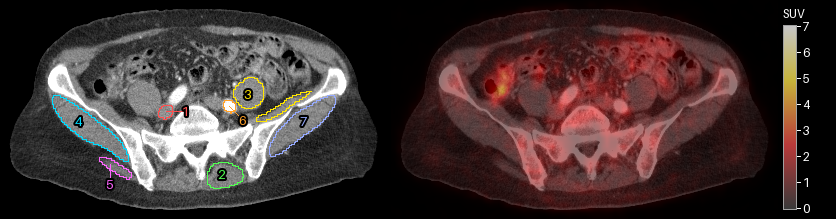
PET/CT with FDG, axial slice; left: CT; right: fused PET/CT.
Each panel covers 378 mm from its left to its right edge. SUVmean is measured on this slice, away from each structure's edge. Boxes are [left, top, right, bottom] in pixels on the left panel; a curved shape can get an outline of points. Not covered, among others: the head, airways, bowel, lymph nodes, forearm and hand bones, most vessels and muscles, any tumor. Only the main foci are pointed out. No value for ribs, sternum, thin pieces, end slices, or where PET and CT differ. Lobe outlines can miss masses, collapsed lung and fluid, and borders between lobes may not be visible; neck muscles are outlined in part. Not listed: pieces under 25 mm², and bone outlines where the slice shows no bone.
Pelvic level.
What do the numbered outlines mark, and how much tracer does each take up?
1: right iliac vein
2: left deep back muscles, SUVmean 0.8
3: left psoas and iliacus, SUVmean 1.0
4: right gluteus medius, SUVmean 0.6
5: right gluteus maximus
6: left iliac artery
7: left gluteus medius, SUVmean 0.7
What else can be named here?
Right iliac artery: [169, 86, 186, 104]
Left iliac vein: [204, 95, 222, 110]
Right deep back muscles: [158, 165, 195, 190]; SUVmean 0.9
Right psoas: [127, 82, 162, 114]; SUVmean 0.7
Right iliacus: outline 82,95 106,103 123,117 138,118 142,120 142,124 137,127 119,124 89,104
Left ilium: outline 292,106 272,131 266,143 265,164 260,174 252,179 246,160 252,147 253,132 259,125 282,117 and outline 332,66 342,69 345,77 342,93 327,94 306,104 295,105 323,87; SUVmean 1.3
Right ilium: outline 58,63 65,65 72,87 87,105 116,125 140,135 140,147 155,174 152,190 139,184 129,152 118,132 94,111 50,88 49,74; SUVmean 1.5
Sacrum: outline 247,125 252,126 251,133 234,154 221,156 213,151 206,158 202,179 183,153 178,153 172,161 163,161 156,149 143,142 141,136 143,131 161,135 197,135 213,129 225,132; SUVmean 1.4
Vertebra: [170, 106, 217, 131]; SUVmean 2.2